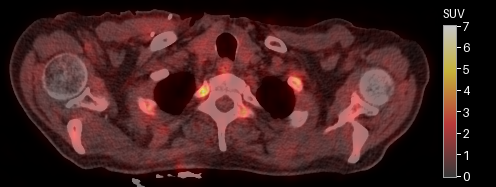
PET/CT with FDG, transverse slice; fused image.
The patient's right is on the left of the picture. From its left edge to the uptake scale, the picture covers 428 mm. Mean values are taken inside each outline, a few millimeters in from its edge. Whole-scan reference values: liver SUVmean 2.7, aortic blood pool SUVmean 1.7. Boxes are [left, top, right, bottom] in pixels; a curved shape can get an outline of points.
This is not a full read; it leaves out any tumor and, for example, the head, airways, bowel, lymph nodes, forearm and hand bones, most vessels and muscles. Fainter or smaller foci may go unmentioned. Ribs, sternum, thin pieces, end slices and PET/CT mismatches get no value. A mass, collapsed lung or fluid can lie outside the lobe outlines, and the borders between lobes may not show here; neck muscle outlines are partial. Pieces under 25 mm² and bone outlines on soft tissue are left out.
The slice passes through the thoracic inlet.
Outlined structures:
Left upper lobe: [257, 79, 293, 116]; SUVmean 0.5, well below the liver
Right upper lobe: [156, 74, 193, 113]; SUVmean 0.5, well below the liver
Left thyroid lobe: [232, 30, 253, 67]; SUVmean 1.4, below the liver
Right thyroid lobe: [197, 26, 223, 58]; SUVmean 1.7, below the liver
Left deep back muscles: [228, 120, 258, 147]; SUVmean 0.9
Right deep back muscles: [183, 115, 216, 144]; SUVmean 0.9
Left clavicle: [265, 36, 286, 52]
Right clavicle: [149, 31, 176, 51]; SUVmean 0.9
Left humerus: [356, 68, 393, 108]; SUVmean 0.6
Right humerus: [41, 54, 87, 101]; SUVmean 0.6
Left scapula: outline 355,91 378,111 358,118 368,136 358,158 351,162 353,141 350,125 325,133 319,131 338,122 339,111 350,103; SUVmean 1.7
Right scapula: [65, 86, 108, 111] and [66, 117, 84, 153]; SUVmean 1.4
Vertebrae (parts of two levels): [209, 74, 244, 91] and outline 211,92 238,94 242,104 255,114 253,118 237,116 225,125 224,150 220,148 216,120 207,111 197,110; SUVmean 1.7
Right ribs: [151, 69, 168, 81] and [195, 82, 208, 96] and [139, 99, 156, 113]
Left ribs: [288, 77, 301, 90] and [243, 88, 259, 106] and [289, 111, 305, 127]